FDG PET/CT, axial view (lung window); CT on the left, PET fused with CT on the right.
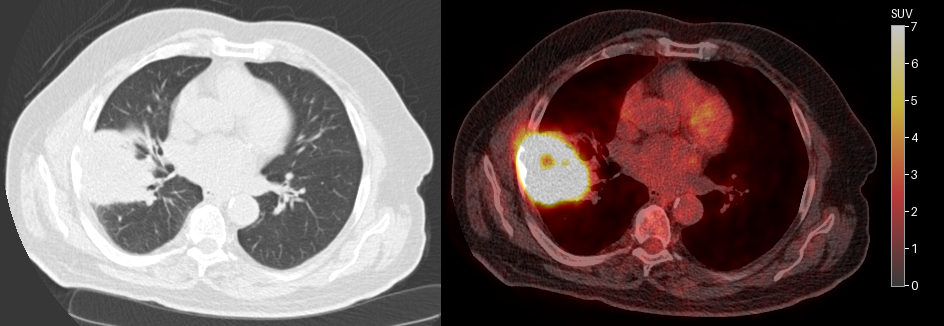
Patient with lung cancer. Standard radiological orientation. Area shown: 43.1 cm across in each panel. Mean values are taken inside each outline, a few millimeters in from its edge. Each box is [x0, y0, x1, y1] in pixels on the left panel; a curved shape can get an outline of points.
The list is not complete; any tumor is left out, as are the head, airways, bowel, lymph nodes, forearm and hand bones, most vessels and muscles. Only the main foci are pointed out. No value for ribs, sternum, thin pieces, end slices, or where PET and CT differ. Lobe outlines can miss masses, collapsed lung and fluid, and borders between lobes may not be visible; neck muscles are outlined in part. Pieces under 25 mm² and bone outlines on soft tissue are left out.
Chest.
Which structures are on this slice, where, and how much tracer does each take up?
Structures:
- Left lower lobe: [237, 155, 362, 269]; SUVmean 0.6
- Right lower lobe: [96, 175, 202, 254] and [153, 165, 173, 177]; SUVmean 0.8
- Right middle lobe: [95, 81, 170, 155] and [135, 143, 148, 158] and [152, 156, 160, 166]; SUVmean 0.8
- Left upper lobe: [244, 62, 360, 172]; SUVmean 0.5
- Right upper lobe: [124, 56, 211, 112]; SUVmean 0.6
- Myocardium: [241, 95, 290, 149]; SUVmean 2.7
- Left atrium: [189, 138, 250, 184]; SUVmean 1.9
- Right atrium: [175, 85, 194, 120]; SUVmean 2.3
- Right ventricle: [215, 68, 260, 112]; SUVmean 1.9
- Aorta: [188, 98, 223, 131] and [228, 193, 257, 226]; SUVmean 1.9
- Left deep back muscles: [209, 264, 251, 289]; SUVmean 0.8
- Right deep back muscles: [157, 258, 196, 281]; SUVmean 0.8
- Left scapula: outline 386,214 388,222 385,228 381,232 369,234 361,244 355,260 330,279 334,271 344,267 352,260 363,235
- Right scapula: outline 40,158 46,164 54,187 54,203 66,233 60,228 50,206 48,188 39,170
- Sternum: [220, 39, 257, 57]
- Vertebrae (parts of two levels): [191, 205, 225, 246] and [188, 249, 228, 264] and [200, 264, 207, 274]; SUVmean 2.2
- Right ribs: [132, 50, 162, 71] and [83, 101, 100, 129] and [72, 159, 80, 195] and outline 84,222 117,252 127,256 153,256 180,249 150,264 118,263 101,251
- Left ribs: outline 346,102 353,107 359,119 360,126 364,132 364,146 358,140 354,125 349,117 348,104 and [354, 178, 368, 221]
Increased uptake in the chest, right of the midline, next to the right lower lobe covers [69, 130, 145, 207] (peak above SUV 7, the top of the scale).